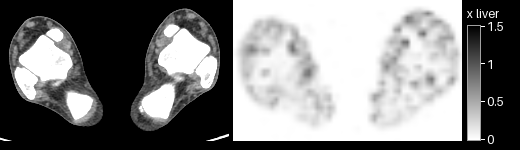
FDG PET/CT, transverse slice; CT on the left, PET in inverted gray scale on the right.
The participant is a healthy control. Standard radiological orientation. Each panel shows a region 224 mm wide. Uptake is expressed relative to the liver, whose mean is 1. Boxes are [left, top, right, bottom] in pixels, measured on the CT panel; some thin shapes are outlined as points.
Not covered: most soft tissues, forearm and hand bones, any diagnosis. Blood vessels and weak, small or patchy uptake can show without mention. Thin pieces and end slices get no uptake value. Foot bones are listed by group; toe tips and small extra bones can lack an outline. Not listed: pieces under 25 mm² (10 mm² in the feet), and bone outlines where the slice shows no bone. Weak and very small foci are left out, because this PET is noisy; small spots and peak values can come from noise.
Ankle or foot level.
| Structure | Location | Uptake |
|---|---|---|
| left fibula | [195, 56, 216, 87] | mean uptake 0.1 times the liver's |
| right fibula | [15, 67, 38, 98] | mean uptake 0.1 times the liver's |
| left tibia | [164, 24, 179, 38] | - |
| right tibia | [46, 28, 63, 43] | - |
| left tarsal bones | [140, 28, 209, 118] | mean uptake 0.1 times the liver's |
| right tarsal bones | [19, 34, 71, 86] and [66, 91, 92, 119] | mean uptake 0.1 times the liver's |